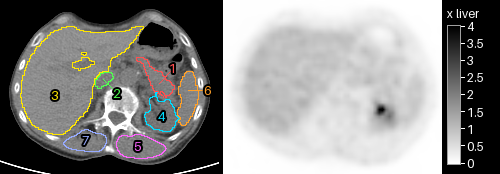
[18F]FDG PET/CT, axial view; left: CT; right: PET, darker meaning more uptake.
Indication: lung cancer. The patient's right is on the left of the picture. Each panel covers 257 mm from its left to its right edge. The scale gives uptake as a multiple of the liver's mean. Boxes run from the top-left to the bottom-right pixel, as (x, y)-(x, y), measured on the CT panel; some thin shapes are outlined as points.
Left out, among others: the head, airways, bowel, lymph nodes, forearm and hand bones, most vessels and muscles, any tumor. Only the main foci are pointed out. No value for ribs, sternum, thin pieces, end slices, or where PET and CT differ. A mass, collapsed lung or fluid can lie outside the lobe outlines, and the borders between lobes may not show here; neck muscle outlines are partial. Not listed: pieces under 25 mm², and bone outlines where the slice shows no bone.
Abdominal level.
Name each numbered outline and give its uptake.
1: pancreas, mean uptake 0.8 times the liver's
2: inferior vena cava
3: liver, here 1.0 times the whole liver's mean
4: left kidney, mean uptake 1.8 times the liver's
5: left deep back muscles, mean uptake 0.4 times the liver's
6: spleen, mean uptake 0.8 times the liver's
7: right deep back muscles, mean uptake 0.4 times the liver's
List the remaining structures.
Stomach: (134, 23)-(176, 58); mean uptake 0.4 times the liver's
Aorta: (120, 68)-(138, 84); mean uptake 0.8 times the liver's
Left psoas: (135, 110)-(139, 122)
Right psoas: (94, 104)-(99, 113)
Vertebrae (parts of two levels): (93, 88)-(139, 134) and (106, 146)-(112, 151); mean uptake 0.6 times the liver's
Right ribs: (31, 34)-(40, 45) and (20, 61)-(24, 68) and (15, 83)-(18, 92) and (19, 111)-(25, 121) and (46, 135)-(57, 139)
Left ribs: (180, 34)-(189, 45) and (191, 58)-(196, 67) and (198, 78)-(202, 88) and (194, 106)-(201, 119) and (169, 133)-(179, 140)
Increased uptake in or close to the left kidney lies at (153, 104)-(164, 115) and (164, 113)-(167, 118); highest among them: peak above 4 times the liver's mean, the top of the scale.